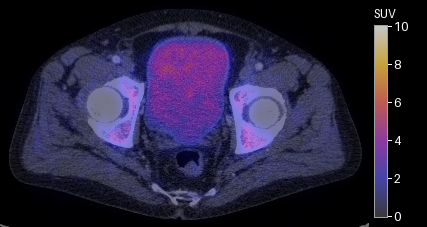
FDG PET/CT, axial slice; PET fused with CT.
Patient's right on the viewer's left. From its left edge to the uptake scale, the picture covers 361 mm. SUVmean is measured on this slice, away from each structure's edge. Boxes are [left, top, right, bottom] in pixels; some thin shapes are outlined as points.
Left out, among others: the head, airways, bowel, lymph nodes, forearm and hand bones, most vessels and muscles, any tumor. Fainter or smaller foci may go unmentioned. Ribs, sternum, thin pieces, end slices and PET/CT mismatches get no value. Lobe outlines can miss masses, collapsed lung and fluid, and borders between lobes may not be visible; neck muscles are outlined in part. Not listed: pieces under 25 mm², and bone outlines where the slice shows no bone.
Pelvic level.
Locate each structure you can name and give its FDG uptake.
| Structure | Location | Uptake |
|---|---|---|
| urinary bladder | [145, 37, 227, 134] | peak SUV 5.0 in this picture |
| left external iliac or femoral artery | [254, 62, 263, 70] | - |
| right external iliac or femoral artery | [111, 55, 120, 62] | - |
| left external iliac or femoral vein | [239, 65, 252, 81] | - |
| right external iliac or femoral vein | [121, 57, 133, 71] | - |
| left gluteus maximus | outline 333,142 337,142 340,148 340,162 335,167 284,176 233,201 218,202 214,199 227,183 254,166 284,155 317,151 | SUVmean 0.7 |
| right gluteus maximus | outline 34,132 54,148 83,152 126,172 149,189 153,198 142,201 76,174 33,170 25,155 | SUVmean 0.6 |
| left gluteus medius | [288, 97, 335, 151] | SUVmean 0.7 |
| right gluteus medius | [36, 95, 70, 145] | SUVmean 0.8 |
| left gluteus minimus | outline 307,92 314,97 306,116 289,139 276,144 299,100 | SUVmean 0.9 |
| right gluteus minimus | outline 64,100 67,100 83,118 93,132 93,138 77,130 62,114 61,106 | SUVmean 0.7 |
| left iliopsoas | [250, 62, 298, 85] | SUVmean 0.8 |
| right iliopsoas | [74, 55, 118, 77] | SUVmean 0.8 |
| left ilium and acetabulum | [230, 85, 284, 153] | SUVmean 2.4 |
| left acetabulum | [273, 91, 283, 102] | - |
| right ilium and acetabulum | [88, 77, 143, 147] | SUVmean 2.3 |
| sacrum | outline 153,185 157,185 165,192 195,192 200,198 195,204 190,204 190,199 176,198 177,204 174,204 167,194 153,190 151,187 and [205, 189, 215, 194] | - |
| left femur | [248, 98, 278, 127] | - |
| right femur | [85, 85, 123, 121] | SUVmean 0.5 |
Increased uptake in or close to the urinary bladder lies at [157, 48, 200, 82], [174, 47, 185, 57] and [203, 47, 222, 60]; highest among them: peak SUV 5.0 in this picture.